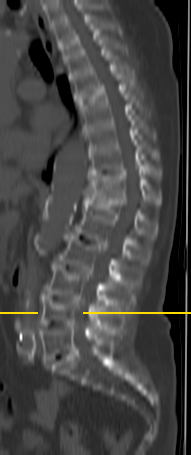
The yellow line on this side view shows where the following axial slice lies.
The line runs through the body of L4.
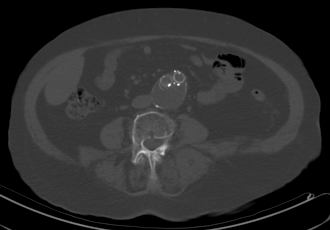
CT, axial slice, bone window.
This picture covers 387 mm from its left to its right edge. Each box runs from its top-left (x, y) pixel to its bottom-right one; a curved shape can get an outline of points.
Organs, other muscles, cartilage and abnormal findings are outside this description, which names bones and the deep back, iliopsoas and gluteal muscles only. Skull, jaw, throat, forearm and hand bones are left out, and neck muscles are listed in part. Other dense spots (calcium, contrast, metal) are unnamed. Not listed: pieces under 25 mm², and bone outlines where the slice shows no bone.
On this slice:
Part of L3: (137, 155) to (143, 163) and (156, 157) to (160, 161)
L4 vertebra: (131, 112) to (174, 179)
Left deep back muscles: (159, 152) to (208, 191)
Right deep back muscles: (96, 162) to (146, 192)
Left psoas: (181, 117) to (205, 142)
Right psoas: (101, 119) to (123, 148)